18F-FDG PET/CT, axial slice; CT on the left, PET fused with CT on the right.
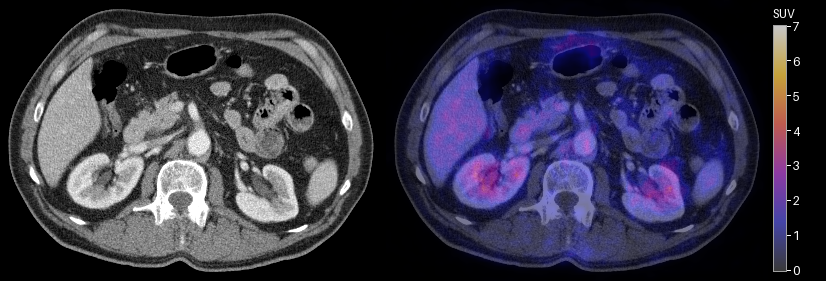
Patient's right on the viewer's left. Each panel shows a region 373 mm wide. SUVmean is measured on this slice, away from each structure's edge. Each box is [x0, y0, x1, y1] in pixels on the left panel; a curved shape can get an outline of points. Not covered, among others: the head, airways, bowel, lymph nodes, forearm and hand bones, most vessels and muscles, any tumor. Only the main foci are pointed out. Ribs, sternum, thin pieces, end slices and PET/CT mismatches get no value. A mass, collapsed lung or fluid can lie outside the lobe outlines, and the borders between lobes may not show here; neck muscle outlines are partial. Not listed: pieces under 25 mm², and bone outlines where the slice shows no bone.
Abdominal level.
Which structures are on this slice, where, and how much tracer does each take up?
Left kidney [236, 165, 298, 221]: SUVmean 1.8. Right kidney [68, 154, 144, 207]: SUVmean 2.1. Liver, [37, 59, 101, 187], SUVmean 1.7. Pancreas, [140, 93, 179, 130], SUVmean 1.5. Spleen [305, 157, 338, 206]: SUVmean 1.4. Stomach [162, 43, 222, 79]: SUVmean 0.9. Aorta, [186, 131, 210, 155], SUVmean 2.0. Inferior vena cava at [149, 137, 167, 144]. Left deep back muscles [189, 217, 273, 258]: SUVmean 0.5. Right deep back muscles [96, 216, 176, 253]: SUVmean 0.5. Left psoas: [211, 170, 221, 202]. The right psoas is at [142, 166, 153, 195]. Vertebrae (parts of two levels) [134, 160, 207, 227] and [165, 211, 175, 218] and [188, 211, 193, 219]: SUVmean 1.1. The right ribs are at [34, 103, 42, 121] and [31, 168, 39, 182] and [71, 217, 85, 224]. The left ribs are at [343, 113, 352, 130] and [340, 180, 349, 193] and [288, 225, 305, 232].